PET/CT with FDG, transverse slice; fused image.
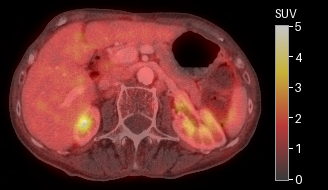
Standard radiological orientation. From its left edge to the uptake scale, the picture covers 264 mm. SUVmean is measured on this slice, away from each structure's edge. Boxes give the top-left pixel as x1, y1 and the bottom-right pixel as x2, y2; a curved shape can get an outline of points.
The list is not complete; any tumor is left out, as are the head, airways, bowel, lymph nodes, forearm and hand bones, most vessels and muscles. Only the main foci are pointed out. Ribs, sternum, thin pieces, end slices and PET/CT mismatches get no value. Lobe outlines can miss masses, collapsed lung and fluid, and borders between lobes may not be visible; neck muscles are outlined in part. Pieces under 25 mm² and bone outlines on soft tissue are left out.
Abdomen.
The left kidney is at x1=173 y1=109 x2=224 y2=149, SUVmean 2.2. Right kidney, x1=73 y1=106 x2=99 y2=145, SUVmean 2.8. Liver, outline 94,21 139,21 182,27 184,31 172,40 116,40 94,48 92,56 82,64 93,84 93,99 73,124 72,143 64,149 50,148 26,128 22,111 23,84 40,49 57,30 79,23 79,39 86,41 85,29, SUVmean 1.8. Pancreas outline 147,40 159,41 169,47 178,65 195,83 198,102 165,73 152,43 143,43 136,48 127,46 130,41: SUVmean 1.2. Spleen, x1=227 y1=86 x2=246 y2=136, SUVmean 1.7. Stomach x1=170 y1=30 x2=223 y2=77: SUVmean 0.3. Aorta x1=137 y1=66 x2=153 y2=83: SUVmean 1.7. Inferior vena cava x1=100 y1=67 x2=127 y2=88: SUVmean 1.6. Portal and splenic vein, x1=113 y1=44 x2=153 y2=62 and x1=67 y1=89 x2=81 y2=100, SUVmean 1.6. Left deep back muscles x1=142 y1=143 x2=195 y2=173: SUVmean 0.6. Right deep back muscles x1=73 y1=144 x2=130 y2=174: SUVmean 0.6. The left psoas is at x1=162 y1=98 x2=170 y2=126. Right psoas at x1=102 y1=101 x2=112 y2=126. The vertebra is at outline 122,84 147,89 153,87 158,103 155,126 162,134 178,139 157,140 143,136 136,149 129,136 120,137 118,142 102,137 115,129 119,122 117,98, SUVmean 1.1. The right ribs are at x1=16 y1=101 x2=19 y2=114 and x1=31 y1=138 x2=41 y2=147. The left ribs are at x1=244 y1=72 x2=249 y2=82 and x1=248 y1=100 x2=252 y2=111 and x1=228 y1=138 x2=238 y2=145.
Increased uptake in or close to the right kidney lies at x1=81 y1=120 x2=86 y2=126; peak SUV 4.4 in this picture.